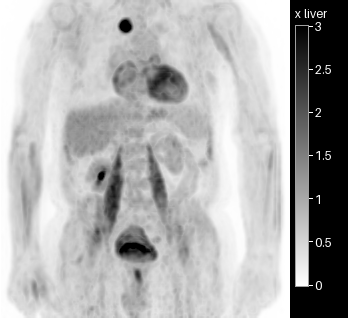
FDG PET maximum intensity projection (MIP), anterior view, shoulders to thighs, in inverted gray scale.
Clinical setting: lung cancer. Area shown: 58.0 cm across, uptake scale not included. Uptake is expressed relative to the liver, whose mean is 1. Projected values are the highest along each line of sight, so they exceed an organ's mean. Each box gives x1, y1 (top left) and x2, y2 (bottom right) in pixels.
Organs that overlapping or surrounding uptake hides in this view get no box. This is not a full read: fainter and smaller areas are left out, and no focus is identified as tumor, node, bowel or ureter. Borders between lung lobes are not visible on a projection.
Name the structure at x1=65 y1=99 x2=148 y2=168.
Liver, projected value about 1.1 x the liver's mean.
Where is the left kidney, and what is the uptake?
At x1=160 y1=132 x2=186 y2=175; peak uptake 1.4 times the liver's mean.
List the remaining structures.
Right kidney: x1=85 y1=162 x2=116 y2=198; peak above 3 times the liver's mean, the top of the scale
Urinary bladder: x1=113 y1=224 x2=157 y2=265; peak above 3 times the liver's mean, the top of the scale
Heart: x1=109 y1=54 x2=187 y2=108; peak uptake 2.7 times the liver's mean
Focal uptake in the right lung field, in or next to the right upper lobe, at x1=118 y1=17 x2=133 y2=33: peak above 3 times the liver's mean, the top of the scale. Increased uptake over the right iliopsoas covers x1=104 y1=172 x2=122 y2=223 (peak uptake 2.7 times the liver's mean). Focal uptake over the right iliopsoas, at x1=113 y1=157 x2=120 y2=170: peak uptake 2.5 times the liver's mean. A focus of increased uptake lies over the left iliopsoas, at x1=152 y1=178 x2=163 y2=198; peak uptake 2.5 times the liver's mean. Focal uptake over the left iliopsoas, at x1=153 y1=172 x2=160 y2=178: peak uptake 2.1 times the liver's mean. A focus of increased uptake lies in the chest, left of the midline, at x1=148 y1=54 x2=159 y2=62; peak uptake 1.7 times the liver's mean.
Further increased uptake at x1=134 y1=269 x2=140 y2=280 (peak uptake 2.5 times the liver's mean) lies outside the named organs, though on this projection it may overlap them.